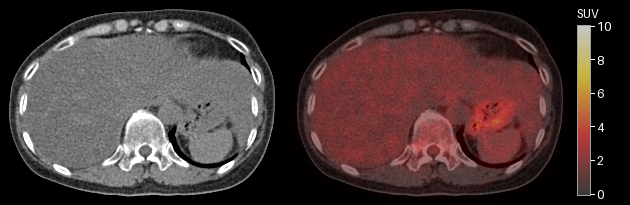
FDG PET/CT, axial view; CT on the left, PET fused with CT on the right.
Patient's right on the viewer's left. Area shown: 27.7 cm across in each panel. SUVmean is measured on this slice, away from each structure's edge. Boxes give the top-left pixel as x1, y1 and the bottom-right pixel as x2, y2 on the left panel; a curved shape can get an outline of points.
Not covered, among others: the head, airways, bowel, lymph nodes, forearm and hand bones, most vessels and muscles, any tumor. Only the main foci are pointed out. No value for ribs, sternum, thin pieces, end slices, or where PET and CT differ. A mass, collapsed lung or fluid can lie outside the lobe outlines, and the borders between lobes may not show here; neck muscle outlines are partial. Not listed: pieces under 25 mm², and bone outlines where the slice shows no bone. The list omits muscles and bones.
Abdomen.
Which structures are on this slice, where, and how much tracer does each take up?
Anatomy and uptake:
Liver: x1=28 y1=34 x2=244 y2=166; mean SUV 1.8
Lower lobe of the left lung: x1=168 y1=130 x2=219 y2=166
Spleen: x1=188 y1=127 x2=232 y2=161; mean SUV 1.9
Stomach with its contents: x1=179 y1=96 x2=229 y2=136; mean SUV 3.3 outside the focus
Right ventricle: x1=182 y1=45 x2=191 y2=50
Aorta: x1=158 y1=104 x2=180 y2=124; mean SUV 1.4
There is a focus of increased uptake over the stomach with its contents (SUV up to 4.4 here), at x1=188 y1=118 x2=191 y2=126.